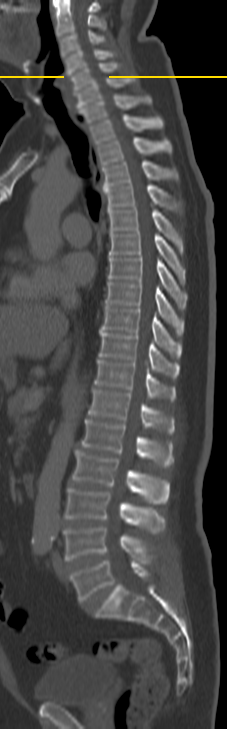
The yellow line on this side view shows where the following axial slice lies.
The slice is at C5.
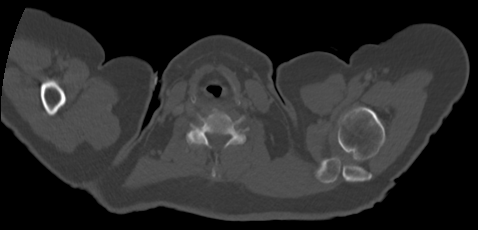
Transverse CT slice, bone window.
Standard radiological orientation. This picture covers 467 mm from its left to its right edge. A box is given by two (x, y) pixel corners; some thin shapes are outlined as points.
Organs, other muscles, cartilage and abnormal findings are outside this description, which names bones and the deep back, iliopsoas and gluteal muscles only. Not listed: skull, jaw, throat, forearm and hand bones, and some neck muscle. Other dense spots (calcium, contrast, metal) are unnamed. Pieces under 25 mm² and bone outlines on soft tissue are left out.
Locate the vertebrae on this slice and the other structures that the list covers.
The C5 vertebra is at (186, 114)-(248, 147). Left clavicle at (314, 157)-(340, 182). The left humerus is at (337, 106)-(385, 161). The right humerus is at (41, 80)-(65, 115). Left scapula: (340, 159)-(370, 182). Left deep back muscles (part) at (221, 148)-(245, 175). The right deep back muscles (part) are at (180, 150)-(203, 169).